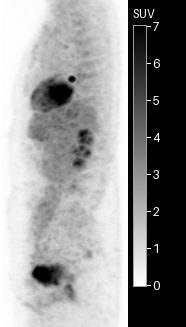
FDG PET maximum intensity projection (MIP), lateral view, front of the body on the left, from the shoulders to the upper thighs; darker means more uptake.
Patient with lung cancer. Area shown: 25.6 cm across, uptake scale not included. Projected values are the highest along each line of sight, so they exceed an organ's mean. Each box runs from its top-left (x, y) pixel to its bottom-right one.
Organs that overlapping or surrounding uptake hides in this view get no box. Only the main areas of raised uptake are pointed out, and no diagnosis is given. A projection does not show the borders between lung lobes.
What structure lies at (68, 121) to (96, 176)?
Kidney region, peak above SUV 7, the top of the scale.
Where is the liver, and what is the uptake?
At (23, 97) to (99, 194); projected value about SUV 3.2.
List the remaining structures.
Urinary bladder: (29, 262) to (64, 287); peak above SUV 7, the top of the scale
Heart: (28, 64) to (80, 119); peak above SUV 7, the top of the scale
A focus of increased uptake lies at the level of the chest, at (66, 75) to (75, 83); peak above SUV 7, the top of the scale.
Further increased uptake at (65, 284) to (72, 291) (peak SUV 4.9 in this picture) lies outside the named organs, though on this projection it may overlap them.